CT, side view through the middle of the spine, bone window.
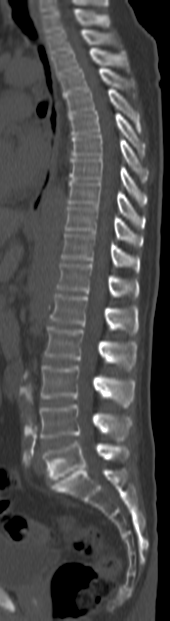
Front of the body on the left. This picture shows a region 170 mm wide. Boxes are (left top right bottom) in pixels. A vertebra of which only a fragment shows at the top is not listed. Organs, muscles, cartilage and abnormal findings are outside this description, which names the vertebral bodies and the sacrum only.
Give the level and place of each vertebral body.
The vertebral bodies shown are:
- C7: (39 0 56 11) (cut by the top edge)
- T1: (43 15 61 31)
- T2: (48 33 68 50)
- T3: (54 54 75 72)
- T4: (60 72 84 92)
- T5: (66 91 94 113)
- T6: (70 114 98 133)
- T7: (73 135 102 155)
- T8: (72 159 102 179)
- T9: (69 183 100 203)
- T10: (66 210 97 230)
- T11: (63 235 94 260)
- T12: (59 264 91 290)
- L1: (52 294 86 323)
- L2: (46 327 81 359)
- L3: (41 366 78 398)
- L4: (40 405 78 437)
- L5: (45 444 83 477)
- Sacrum and coccyx: (51 465 148 611)